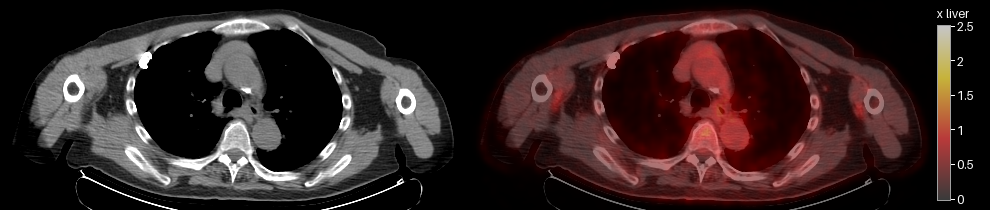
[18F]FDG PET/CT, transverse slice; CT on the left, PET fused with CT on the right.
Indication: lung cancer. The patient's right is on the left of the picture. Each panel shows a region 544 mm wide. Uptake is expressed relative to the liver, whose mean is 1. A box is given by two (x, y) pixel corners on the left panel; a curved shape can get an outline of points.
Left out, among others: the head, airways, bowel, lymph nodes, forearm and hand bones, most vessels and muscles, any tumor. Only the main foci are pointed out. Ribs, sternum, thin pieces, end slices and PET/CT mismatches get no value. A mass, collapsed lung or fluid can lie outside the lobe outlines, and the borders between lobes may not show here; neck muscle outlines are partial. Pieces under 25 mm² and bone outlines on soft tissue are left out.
The slice passes through the chest.
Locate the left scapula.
Outline (346, 154) (350, 155) (350, 159) (343, 168) (332, 175) (321, 177) (311, 185) (306, 184) (321, 172) (333, 166).
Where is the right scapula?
Outline (127, 145) (135, 146) (160, 174) (169, 178) (169, 181) (163, 182) (153, 173) (136, 164) (125, 150).
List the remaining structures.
Right humerus: (64, 75)-(83, 101); about 0.3 x liver
Left humerus: (396, 88)-(415, 113); about 0.3 x liver
Aorta: (225, 53)-(261, 90) and (252, 118)-(280, 150); about 0.8 x liver
Sternum: (215, 18)-(267, 33)
Left ribs: (294, 28)-(312, 43) and (333, 69)-(340, 83) and (343, 95)-(350, 108) and (339, 118)-(349, 130) and (320, 143)-(334, 159) and outline (250, 153) (251, 158) (267, 170) (295, 173) (296, 177) (287, 180) (270, 180) (260, 175) (250, 162)
Right ribs: (139, 52)-(148, 68) and (127, 78)-(134, 90) and (127, 101)-(136, 114) and (136, 126)-(150, 142) and outline (219, 149) (220, 152) (216, 157) (198, 169) (172, 163) (175, 160) (206, 159) (213, 156)
Left paraspinal muscles: (238, 168)-(257, 184)
Vertebrae (parts of two levels): (222, 122)-(250, 152) and (222, 155)-(229, 161) and (219, 157)-(238, 180) and (238, 157)-(246, 163); about 0.9 x liver
Upper lobe of the right lung: (134, 32)-(228, 157); about 0.2 x liver
Right paraspinal muscles: (204, 165)-(228, 181); about 0.3 x liver
Upper lobe of the left lung: (249, 30)-(342, 155); about 0.2 x liver
Lower lobe of the left lung: (257, 141)-(315, 170); about 0.4 x liver